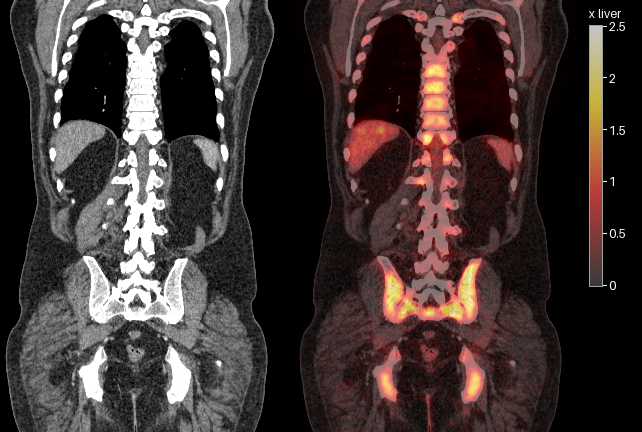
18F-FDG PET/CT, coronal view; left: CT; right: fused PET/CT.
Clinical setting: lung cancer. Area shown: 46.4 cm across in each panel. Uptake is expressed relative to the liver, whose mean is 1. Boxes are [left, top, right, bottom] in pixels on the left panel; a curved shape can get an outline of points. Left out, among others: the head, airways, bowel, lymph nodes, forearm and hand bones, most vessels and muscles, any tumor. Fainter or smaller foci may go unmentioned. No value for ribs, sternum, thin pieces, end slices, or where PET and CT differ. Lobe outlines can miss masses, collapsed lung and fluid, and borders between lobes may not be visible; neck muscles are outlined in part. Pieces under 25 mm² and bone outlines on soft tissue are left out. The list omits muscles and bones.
The plane lies in the back part of the trunk.
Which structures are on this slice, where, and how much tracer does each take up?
The liver is at [54, 120, 104, 173], mean uptake on this slice 0.9 times the whole liver's mean. Left lower lobe [161, 19, 219, 140]: mean uptake 0.2 times the liver's. Right lower lobe [60, 30, 126, 136]: mean uptake 0.1 times the liver's. Right upper lobe, [79, 15, 118, 43], mean uptake 0.1 times the liver's. Spleen, [194, 139, 218, 169], mean uptake 0.6 times the liver's.